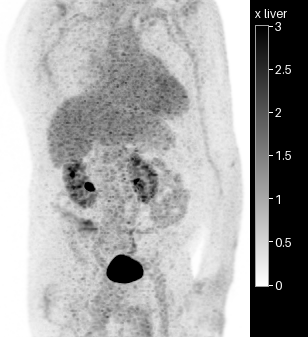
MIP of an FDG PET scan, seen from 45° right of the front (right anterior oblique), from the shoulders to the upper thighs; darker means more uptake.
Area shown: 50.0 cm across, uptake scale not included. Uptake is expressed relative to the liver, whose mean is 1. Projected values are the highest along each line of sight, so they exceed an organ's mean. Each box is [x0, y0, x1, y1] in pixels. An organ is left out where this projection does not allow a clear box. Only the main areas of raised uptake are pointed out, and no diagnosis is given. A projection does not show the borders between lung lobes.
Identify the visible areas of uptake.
From top to bottom:
Heart: [96, 57, 192, 115]; peak uptake 2.3 times the liver's mean
Liver: [47, 86, 168, 164]; projected value about 1.4 x the liver's mean
Left kidney: [125, 143, 161, 203]; peak above 3 times the liver's mean, the top of the scale
Right kidney: [61, 145, 103, 206]; peak above 3 times the liver's mean, the top of the scale
Urinary bladder: [104, 250, 145, 284]; peak above 3 times the liver's mean, the top of the scale
Further increased uptake at [82, 220, 93, 225] (peak uptake 2.4 times the liver's mean) lies outside the named organs, though on this projection it may overlap them.